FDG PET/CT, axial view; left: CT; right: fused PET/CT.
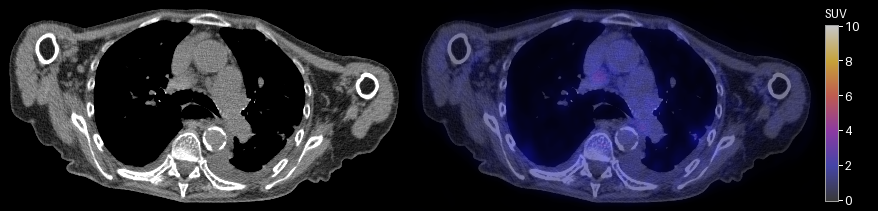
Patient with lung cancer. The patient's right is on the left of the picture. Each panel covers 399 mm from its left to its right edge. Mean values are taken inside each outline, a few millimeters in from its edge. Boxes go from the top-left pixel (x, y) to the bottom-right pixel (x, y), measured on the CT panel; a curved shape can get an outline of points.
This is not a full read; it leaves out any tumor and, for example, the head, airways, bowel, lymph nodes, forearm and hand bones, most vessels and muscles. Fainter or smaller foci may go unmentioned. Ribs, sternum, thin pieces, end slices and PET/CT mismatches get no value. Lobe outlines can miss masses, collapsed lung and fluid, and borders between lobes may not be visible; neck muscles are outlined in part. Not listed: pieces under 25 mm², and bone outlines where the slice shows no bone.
Chest.
Left lower lobe at (230, 134) to (280, 170). The right lower lobe is at (118, 106) to (182, 164), SUVmean about 0.6. The left upper lobe is at (220, 28) to (304, 138), SUVmean about 0.5. Right upper lobe, (94, 22) to (190, 144), SUVmean about 0.5. Aorta, (194, 40) to (227, 71) and (203, 126) to (227, 148), SUVmean about 1.6. Pulmonary artery (214, 69) to (241, 124): SUVmean about 1.5. Left deep back muscles: (189, 183) to (214, 196). Right deep back muscles: (155, 179) to (178, 193). The left humerus is at (356, 72) to (378, 98), SUVmean about 0.5. The right humerus is at (36, 33) to (58, 63), SUVmean about 0.5. Left scapula: outline (318, 135) (322, 137) (320, 142) (302, 156) (299, 165) (286, 178) (267, 188) (268, 184) (284, 177) (295, 166) (308, 140). Right scapula: outline (73, 113) (80, 115) (84, 120) (94, 157) (102, 170) (111, 176) (110, 178) (105, 176) (91, 160) (93, 156) (88, 140) (74, 124). The sternum is at (191, 13) to (227, 25). The vertebrae (parts of two levels) are at (171, 132) to (202, 162) and (169, 163) to (179, 175) and (189, 168) to (199, 178) and (154, 177) to (161, 182) and (179, 183) to (187, 195), SUVmean about 2.0. Right ribs: (140, 19) to (158, 25) and (102, 42) to (113, 51) and (91, 62) to (97, 70) and (88, 80) to (94, 90) and (88, 103) to (93, 116) and (94, 134) to (102, 150) and outline (168, 156) (171, 160) (168, 168) (148, 180) (129, 178) (118, 172) (118, 169) (127, 169) (132, 173) (150, 172) (159, 167). Left ribs: (257, 28) to (276, 42) and (294, 60) to (304, 71) and (305, 83) to (310, 95) and (303, 105) to (308, 118) and (295, 129) to (302, 145) and (272, 159) to (287, 176) and outline (203, 160) (216, 177) (245, 185) (245, 187) (217, 188) (202, 172) (200, 163).